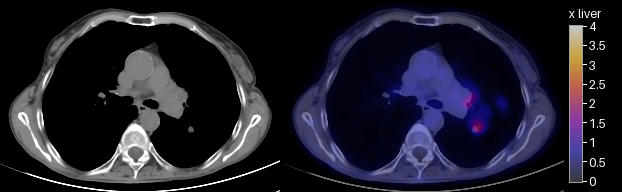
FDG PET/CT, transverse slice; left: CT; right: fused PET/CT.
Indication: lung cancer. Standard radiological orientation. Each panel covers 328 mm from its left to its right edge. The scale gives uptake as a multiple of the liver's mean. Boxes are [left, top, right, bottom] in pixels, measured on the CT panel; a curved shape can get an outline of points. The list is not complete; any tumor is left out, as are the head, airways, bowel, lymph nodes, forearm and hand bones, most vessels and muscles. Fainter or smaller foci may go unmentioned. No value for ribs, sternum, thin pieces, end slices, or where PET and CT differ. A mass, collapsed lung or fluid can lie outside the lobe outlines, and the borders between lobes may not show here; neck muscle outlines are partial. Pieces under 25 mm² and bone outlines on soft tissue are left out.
Chest.
[{"structure": "left lower lobe", "location": "[151, 114, 217, 167]", "uptake": "mean uptake 0.2 times the liver's"}, {"structure": "right lower lobe", "location": "[56, 105, 136, 169]", "uptake": "mean uptake 0.2 times the liver's"}, {"structure": "left upper lobe", "location": "[150, 24, 240, 147]", "uptake": "mean uptake 0.1 times the liver's"}, {"structure": "right upper lobe", "location": "[42, 22, 153, 147]", "uptake": "mean uptake 0.1 times the liver's"}, {"structure": "aorta", "location": "[125, 50, 153, 77] and [139, 110, 159, 131]", "uptake": "mean uptake 0.7 times the liver's"}, {"structure": "pulmonary artery", "location": "[148, 66, 176, 112]", "uptake": "mean uptake 0.7 times the liver's"}, {"structure": "left deep back muscles", "location": "[140, 165, 169, 179]", "uptake": "mean uptake 0.4 times the liver's"}, {"structure": "right deep back muscles", "location": "[111, 165, 131, 178]"}, {"structure": "left scapula", "location": "[223, 115, 260, 160]"}, {"structure": "right scapula", "location": "[18, 112, 51, 160]"}, {"structure": "sternum", "location": "[128, 15, 156, 26]"}, {"structure": "vertebrae (parts of two levels)", "location": "[122, 125, 148, 161] and [127, 160, 146, 175]"}, {"structure": "right ribs", "location": "[42, 70, 51, 88] and [37, 111, 43, 129] and [47, 143, 62, 164] and outline 118,145 120,145 121,153 110,168 103,172 89,174 92,170 105,164 114,155"}, {"structure": "left ribs", "location": "[192, 27, 203, 36] and [238, 86, 244, 105] and [232, 122, 240, 138] and [149, 144, 171, 169] and [202, 151, 220, 168]"}]
A focus of increased uptake lies in the left lung field, in or next to the left upper lobe, at [189, 121, 199, 132]; peak uptake 2.0 times the liver's mean. A focus of increased uptake lies in the chest, left of the midline, next to the pulmonary artery, at [180, 95, 190, 107]; peak uptake 1.6 times the liver's mean.